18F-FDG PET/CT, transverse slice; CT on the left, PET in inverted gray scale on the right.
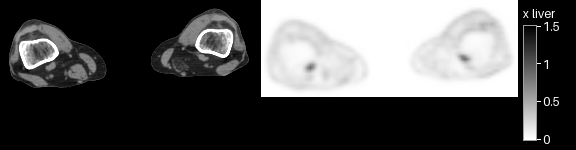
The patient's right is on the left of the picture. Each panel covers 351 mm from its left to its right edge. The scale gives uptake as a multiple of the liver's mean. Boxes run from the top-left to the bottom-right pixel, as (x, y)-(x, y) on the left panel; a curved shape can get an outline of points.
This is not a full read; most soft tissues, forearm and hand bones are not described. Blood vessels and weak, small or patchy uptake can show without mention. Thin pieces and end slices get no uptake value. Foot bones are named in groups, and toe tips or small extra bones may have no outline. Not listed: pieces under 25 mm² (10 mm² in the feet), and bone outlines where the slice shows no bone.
Thighs.
The left femur is at (195, 29)-(232, 57), mean uptake 0.1 times the liver's. Right femur, (19, 38)-(58, 69), mean uptake 0.1 times the liver's.